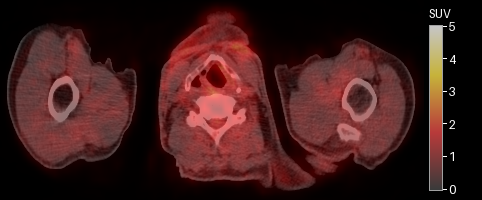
[18F]FDG PET/CT, transverse slice; PET fused with CT.
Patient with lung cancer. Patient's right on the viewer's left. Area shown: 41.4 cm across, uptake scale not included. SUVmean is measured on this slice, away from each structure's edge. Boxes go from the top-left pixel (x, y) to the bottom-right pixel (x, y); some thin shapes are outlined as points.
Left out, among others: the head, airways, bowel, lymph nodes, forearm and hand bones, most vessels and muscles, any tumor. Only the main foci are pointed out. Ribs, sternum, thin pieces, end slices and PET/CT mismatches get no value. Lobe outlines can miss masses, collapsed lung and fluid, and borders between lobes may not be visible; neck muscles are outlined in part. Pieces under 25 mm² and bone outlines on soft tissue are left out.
Middle of the neck.
Left humerus, (342, 78) to (376, 122), mean SUV 0.6. The right humerus is at (48, 76) to (78, 122), mean SUV 0.5. Left scapula at (338, 124) to (360, 141). The cervical vertebrae (parts of two levels) are at (206, 95) to (226, 107) and outline (201, 97) (205, 97) (215, 111) (221, 108) (227, 97) (234, 100) (230, 115) (245, 109) (245, 119) (240, 124) (230, 125) (220, 135) (217, 144) (202, 125) (187, 124) (190, 111) (196, 115) (201, 113) (196, 102).